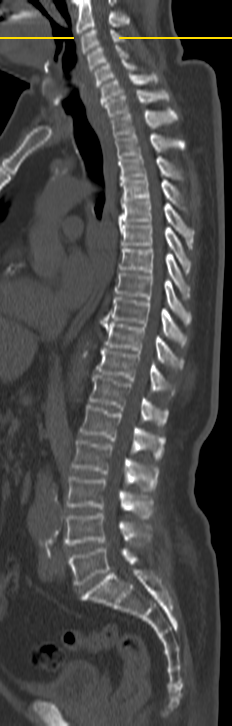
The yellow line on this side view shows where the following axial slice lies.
The line crosses the C3 vertebral body.
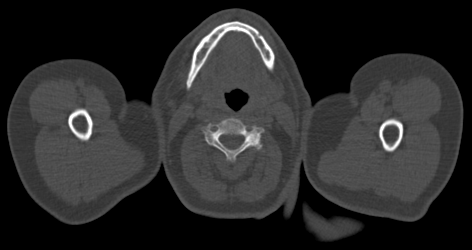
Transverse CT slice, bone window.
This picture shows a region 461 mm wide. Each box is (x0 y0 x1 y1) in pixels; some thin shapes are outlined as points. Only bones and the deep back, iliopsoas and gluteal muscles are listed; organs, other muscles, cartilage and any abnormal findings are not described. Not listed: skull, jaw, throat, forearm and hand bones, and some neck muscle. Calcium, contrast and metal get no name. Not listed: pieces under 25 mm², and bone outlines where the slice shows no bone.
[{"structure": "C3 vertebra", "location": "(202 118 264 160)"}, {"structure": "left humerus", "location": "(379 118 402 152)"}, {"structure": "right humerus", "location": "(68 108 92 141)"}]